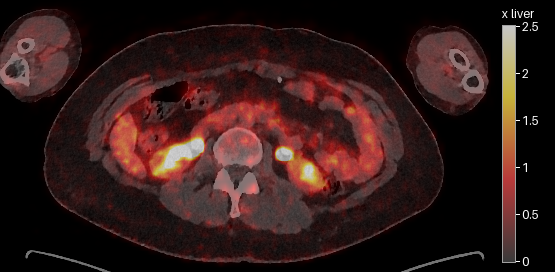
FDG PET/CT, axial slice; PET fused with CT.
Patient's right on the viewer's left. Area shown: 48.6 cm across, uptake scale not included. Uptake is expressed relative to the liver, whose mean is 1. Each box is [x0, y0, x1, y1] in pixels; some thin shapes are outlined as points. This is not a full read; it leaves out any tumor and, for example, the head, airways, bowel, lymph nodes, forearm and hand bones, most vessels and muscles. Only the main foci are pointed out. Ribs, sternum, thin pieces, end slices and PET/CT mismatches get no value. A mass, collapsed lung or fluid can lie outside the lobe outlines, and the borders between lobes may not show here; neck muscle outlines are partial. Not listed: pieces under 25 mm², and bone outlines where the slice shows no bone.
Abdominal level.
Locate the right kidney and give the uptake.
At [150, 144, 191, 177]; over 2.5 x liver, where the scale ends.
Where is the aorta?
At [238, 114, 254, 126].
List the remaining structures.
Right deep back muscles: [164, 182, 227, 222]; mean uptake 0.1 times the liver's
Right psoas: [198, 140, 211, 169]; mean uptake 0.3 times the liver's
Liver: [109, 113, 145, 177]; mean uptake on this slice 1.1 times the whole liver's mean
Inferior vena cava: [218, 116, 234, 124]
Left kidney: [287, 159, 321, 190]; mean uptake 1.7 times the liver's
Left psoas: [263, 142, 271, 172]
Left deep back muscles: [241, 187, 307, 230]; mean uptake 0.1 times the liver's
Vertebrae (parts of two levels): [212, 128, 261, 190] and [244, 171, 258, 194] and outline 226,178 231,181 233,191 238,189 242,179 246,179 251,190 251,192 241,192 238,196 237,217 230,215 232,198 221,187; mean uptake 0.5 times the liver's
On PET there is increased uptake at [276, 147, 292, 160] and [303, 165, 313, 179], in or next to the left kidney (brightest of these: peak over 2.5 x liver, where the scale ends). On PET there is increased uptake at [159, 138, 203, 170], in or next to the right kidney (peak over 2.5 x liver, where the scale ends).